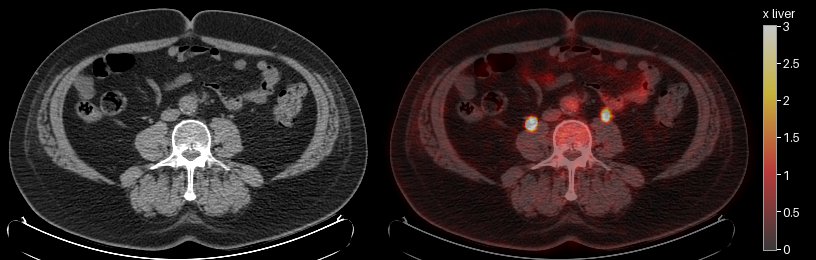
18F-FDG PET/CT, transverse slice; left: CT; right: fused PET/CT.
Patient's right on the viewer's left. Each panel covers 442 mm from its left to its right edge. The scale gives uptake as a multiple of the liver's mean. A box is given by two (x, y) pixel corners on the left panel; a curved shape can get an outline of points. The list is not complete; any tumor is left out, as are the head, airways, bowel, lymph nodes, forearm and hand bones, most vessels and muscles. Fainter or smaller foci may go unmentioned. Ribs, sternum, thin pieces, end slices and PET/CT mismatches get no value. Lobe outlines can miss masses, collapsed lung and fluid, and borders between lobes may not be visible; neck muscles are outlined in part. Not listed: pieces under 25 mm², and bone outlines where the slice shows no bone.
Abdominal level.
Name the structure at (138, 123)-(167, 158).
Right psoas muscle, about 0.3 x liver.
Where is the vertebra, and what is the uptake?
Outline (192, 120) (206, 127) (209, 134) (208, 150) (226, 168) (214, 162) (195, 166) (191, 182) (194, 198) (187, 199) (185, 194) (188, 170) (184, 164) (151, 167) (172, 154) (172, 137) (176, 127) (181, 122); about 0.9 x liver.
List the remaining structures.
Left psoas muscle: (211, 119)-(239, 158); about 0.3 x liver
Left paraspinal muscles: (196, 170)-(246, 214); about 0.3 x liver
Right paraspinal muscles: (132, 171)-(185, 213); about 0.3 x liver
IVC: (161, 109)-(179, 120)
Aorta: (179, 95)-(197, 113); about 1.0 x liver
Further areas of uptake in the abdomen or pelvis: (144, 117)-(155, 130) and (220, 108)-(228, 121); highest among them: peak above the display maximum of 3 x liver.